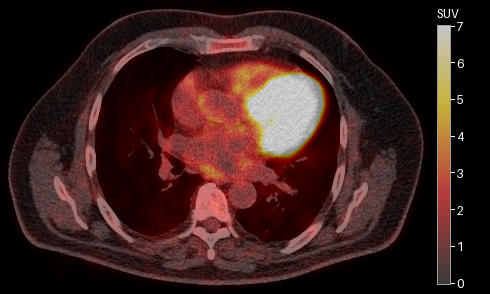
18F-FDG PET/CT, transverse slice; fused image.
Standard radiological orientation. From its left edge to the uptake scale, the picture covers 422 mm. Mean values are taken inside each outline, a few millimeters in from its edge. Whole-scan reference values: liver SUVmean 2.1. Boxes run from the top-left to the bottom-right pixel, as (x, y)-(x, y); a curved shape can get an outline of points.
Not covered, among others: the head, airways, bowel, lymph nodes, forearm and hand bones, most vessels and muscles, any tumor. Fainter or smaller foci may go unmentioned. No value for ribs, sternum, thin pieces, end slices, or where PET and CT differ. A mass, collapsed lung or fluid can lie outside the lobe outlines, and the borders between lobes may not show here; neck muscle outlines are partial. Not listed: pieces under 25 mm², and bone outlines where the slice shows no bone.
The slice passes through the chest.
On this slice:
Left lower lobe: (236, 168)-(327, 241); SUVmean 0.9, below the liver
Right lower lobe: (102, 166)-(201, 234); SUVmean 0.7, well below the liver
Right middle lobe: (96, 49)-(195, 184); SUVmean 0.6, well below the liver
Left upper lobe: outline (296, 57) (312, 65) (326, 78) (338, 108) (338, 148) (329, 191) (268, 165) (271, 158) (294, 154) (313, 134) (324, 110) (322, 86) (297, 64); SUVmean 1.0, below the liver
Myocardium: (243, 77)-(316, 148); above SUV 7, the top of the scale
Left atrium: (190, 126)-(256, 173); SUVmean 2.0, similar to the liver
Right atrium: (171, 72)-(202, 122); SUVmean 2.2, similar to the liver
Left ventricle: (251, 89)-(302, 134); above SUV 7, the top of the scale
Right ventricle: (205, 62)-(285, 101); SUVmean 3.2, above the liver
Aorta: (199, 89)-(235, 122) and (230, 180)-(256, 208); SUVmean 1.9, similar to the liver
Left deep back muscles: (217, 240)-(253, 262); SUVmean 0.8
Right deep back muscles: (170, 239)-(205, 259); SUVmean 0.9
Left scapula: outline (364, 183) (367, 185) (366, 193) (352, 208) (345, 226) (337, 231) (345, 219) (354, 192)
Right scapula: outline (55, 177) (60, 180) (74, 201) (77, 215) (86, 228) (77, 221) (70, 203) (62, 199) (57, 193) (54, 186)
Sternum: (207, 37)-(249, 52)
Vertebrae (parts of two levels): (194, 183)-(229, 221) and (194, 228)-(229, 245) and (208, 249)-(213, 258); SUVmean 2.1
Right ribs: (114, 42)-(149, 71) and (89, 95)-(99, 130) and (86, 146)-(95, 176) and outline (99, 199) (115, 214) (119, 227) (133, 241) (128, 241) (106, 221) (99, 207)
Left ribs: (300, 51)-(332, 84) and (340, 117)-(346, 148) and (331, 166)-(344, 201) and outline (314, 225) (319, 225) (319, 228) (309, 241) (289, 253) (280, 251) (291, 240) (296, 239)